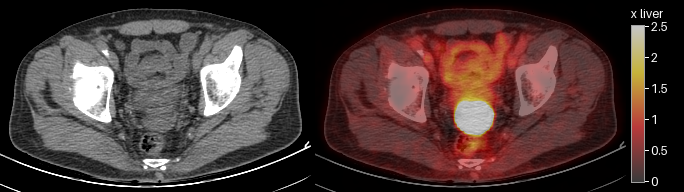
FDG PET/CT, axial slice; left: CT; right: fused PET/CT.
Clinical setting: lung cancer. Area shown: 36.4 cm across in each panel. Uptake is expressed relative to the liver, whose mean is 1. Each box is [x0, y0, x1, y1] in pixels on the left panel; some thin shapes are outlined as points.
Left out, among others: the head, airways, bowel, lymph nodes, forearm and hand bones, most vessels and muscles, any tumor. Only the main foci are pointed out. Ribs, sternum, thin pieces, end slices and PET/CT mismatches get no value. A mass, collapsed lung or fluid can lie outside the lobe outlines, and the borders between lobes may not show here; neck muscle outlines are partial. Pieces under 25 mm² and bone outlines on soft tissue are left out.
Pelvis.
Anatomy and uptake:
Left external iliac or femoral artery: [200, 40, 211, 53]
Right external iliac or femoral artery: [97, 42, 107, 55]
Left external iliac or femoral vein: [192, 51, 203, 68]
Right external iliac or femoral vein: [107, 52, 117, 67]
Left gluteus maximus: outline 272,105 275,107 274,112 262,138 235,147 201,166 190,168 181,165 197,143 225,124; mean uptake 0.3 times the liver's
Right gluteus maximus: [36, 117, 132, 169]; mean uptake 0.3 times the liver's
Left gluteus medius: [241, 47, 285, 110]; mean uptake 0.3 times the liver's
Right gluteus medius: [25, 60, 51, 112]; mean uptake 0.3 times the liver's
Left gluteus minimus: [231, 47, 257, 107]; mean uptake 0.3 times the liver's
Right gluteus minimus: [50, 65, 75, 110]; mean uptake 0.3 times the liver's
Left iliopsoas: [204, 32, 243, 63]; mean uptake 0.3 times the liver's
Right iliopsoas: [67, 40, 104, 65]; mean uptake 0.4 times the liver's
Left ilium and acetabulum: [201, 46, 242, 115]; mean uptake 0.4 times the liver's
Right ilium and acetabulum: [73, 63, 112, 122]; mean uptake 0.4 times the liver's
Sacrum: [144, 159, 167, 169]
Right femur: [73, 82, 89, 100]
There is increased uptake at [139, 100, 178, 134] (peak above 2.5 times the liver's mean, the top of the scale).